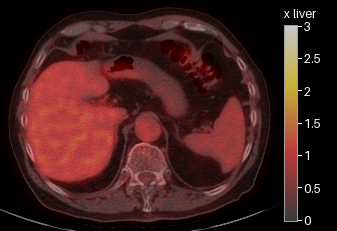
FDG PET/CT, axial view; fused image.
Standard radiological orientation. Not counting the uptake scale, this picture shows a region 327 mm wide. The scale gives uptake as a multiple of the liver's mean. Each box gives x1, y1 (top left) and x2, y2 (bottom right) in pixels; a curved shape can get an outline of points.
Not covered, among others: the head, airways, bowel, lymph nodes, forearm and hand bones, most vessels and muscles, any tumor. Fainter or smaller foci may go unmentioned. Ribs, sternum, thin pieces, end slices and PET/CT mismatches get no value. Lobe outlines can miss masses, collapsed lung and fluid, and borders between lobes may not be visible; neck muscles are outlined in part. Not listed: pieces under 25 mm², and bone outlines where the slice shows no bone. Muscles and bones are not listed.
Abdomen.
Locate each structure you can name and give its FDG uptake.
Left adrenal gland at x1=175 y1=126 x2=180 y2=140. The right adrenal gland is at x1=114 y1=122 x2=118 y2=147. The liver is at x1=29 y1=59 x2=122 y2=181, here 1.1 times the whole liver's mean. Spleen, x1=184 y1=98 x2=244 y2=172, mean uptake 0.8 times the liver's. Stomach, x1=104 y1=54 x2=188 y2=116, mean uptake 0.5 times the liver's. The aorta is at x1=135 y1=117 x2=161 y2=142, mean uptake 0.9 times the liver's. Inferior vena cava at x1=114 y1=109 x2=127 y2=122.